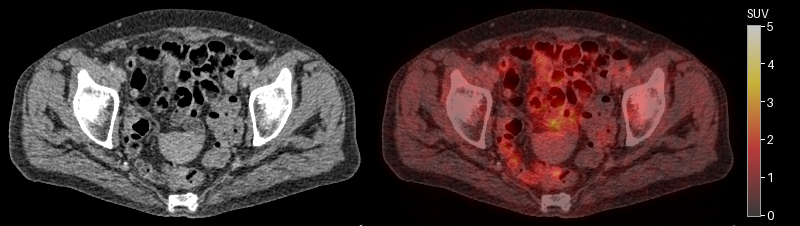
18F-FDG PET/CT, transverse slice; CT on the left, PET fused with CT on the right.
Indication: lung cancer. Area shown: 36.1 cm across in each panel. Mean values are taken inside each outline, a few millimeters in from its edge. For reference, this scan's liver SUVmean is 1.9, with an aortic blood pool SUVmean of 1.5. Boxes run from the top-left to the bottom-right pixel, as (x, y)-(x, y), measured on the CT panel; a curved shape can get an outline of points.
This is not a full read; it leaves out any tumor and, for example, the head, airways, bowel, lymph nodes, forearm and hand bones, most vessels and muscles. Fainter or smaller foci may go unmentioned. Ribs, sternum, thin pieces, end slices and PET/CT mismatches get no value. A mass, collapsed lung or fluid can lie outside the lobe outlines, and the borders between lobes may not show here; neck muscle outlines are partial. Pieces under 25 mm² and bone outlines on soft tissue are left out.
Pelvic level.
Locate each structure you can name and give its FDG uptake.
[{"structure": "left external iliac or femoral artery", "location": "(252, 66)-(259, 73)"}, {"structure": "right external iliac or femoral artery", "location": "(107, 63)-(114, 70)"}, {"structure": "left external iliac or femoral vein", "location": "(241, 73)-(252, 85)"}, {"structure": "right external iliac or femoral vein", "location": "(113, 68)-(125, 81)"}, {"structure": "left gluteus maximus", "location": "outline (337, 137) (340, 158) (328, 169) (281, 179) (234, 198) (215, 196) (220, 186) (241, 174) (257, 170) (283, 156) (319, 150)", "uptake": "SUVmean about 0.5"}, {"structure": "right gluteus maximus", "location": "outline (27, 126) (46, 145) (80, 154) (112, 173) (139, 183) (152, 194) (152, 201) (138, 201) (103, 189) (80, 176) (36, 165) (24, 150)", "uptake": "SUVmean about 0.6"}, {"structure": "left gluteus medius", "location": "(295, 82)-(339, 149)", "uptake": "SUVmean about 0.7"}, {"structure": "right gluteus medius", "location": "(26, 77)-(57, 139)", "uptake": "SUVmean about 0.8"}, {"structure": "left gluteus minimus", "location": "outline (304, 76) (313, 77) (317, 83) (313, 112) (293, 135) (278, 139) (300, 101)", "uptake": "SUVmean about 0.6"}, {"structure": "right gluteus minimus", "location": "(50, 77)-(82, 133)", "uptake": "SUVmean about 0.7"}, {"structure": "left iliopsoas", "location": "(252, 53)-(297, 85)", "uptake": "SUVmean about 0.9"}, {"structure": "right iliopsoas", "location": "(70, 54)-(116, 85)", "uptake": "SUVmean about 0.9"}, {"structure": "left ilium and acetabulum", "location": "(250, 68)-(292, 146)", "uptake": "SUVmean about 1.1"}, {"structure": "right ilium and acetabulum", "location": "(73, 70)-(118, 147)", "uptake": "SUVmean about 0.8"}, {"structure": "coccyx or lowest sacrum", "location": "(167, 193)-(197, 210)", "uptake": "SUVmean about 0.5"}]